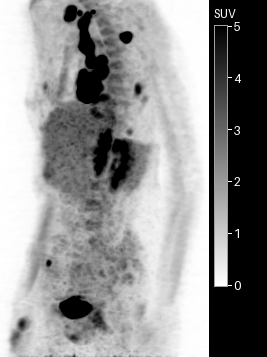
MIP of an FDG PET scan, left anterior oblique view, rotated 60°, shoulders to thighs, in inverted gray scale.
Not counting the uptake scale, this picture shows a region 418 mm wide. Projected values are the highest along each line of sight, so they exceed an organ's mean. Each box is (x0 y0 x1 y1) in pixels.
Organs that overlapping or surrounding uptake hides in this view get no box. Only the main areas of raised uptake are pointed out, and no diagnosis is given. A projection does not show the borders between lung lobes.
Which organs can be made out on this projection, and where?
Organs that stand out:
Liver: (41 100 118 203); projected value about SUV 3.0
Right kidney: (88 124 116 182); peak over SUV 5, where the scale ends
Left kidney: (101 137 139 198); peak over SUV 5, where the scale ends
Urinary bladder: (55 295 96 320); peak over SUV 5, where the scale ends
Increased uptake in the chest covers (62 4 110 90) (peak over SUV 5, where the scale ends). A focus of increased uptake lies in the chest, left of the midline, at (118 31 133 44); peak over SUV 5, where the scale ends. A focus of increased uptake lies over a left rib, at (134 83 141 95); peak over SUV 5, where the scale ends.
Further increased uptake at (91 311 103 324) and (45 259 51 267) (highest among them: peak over SUV 5, where the scale ends) lies outside the named organs, though on this projection it may overlap them.